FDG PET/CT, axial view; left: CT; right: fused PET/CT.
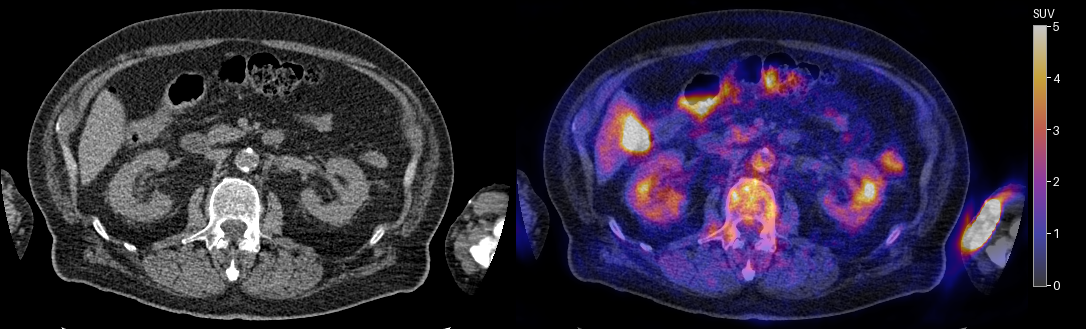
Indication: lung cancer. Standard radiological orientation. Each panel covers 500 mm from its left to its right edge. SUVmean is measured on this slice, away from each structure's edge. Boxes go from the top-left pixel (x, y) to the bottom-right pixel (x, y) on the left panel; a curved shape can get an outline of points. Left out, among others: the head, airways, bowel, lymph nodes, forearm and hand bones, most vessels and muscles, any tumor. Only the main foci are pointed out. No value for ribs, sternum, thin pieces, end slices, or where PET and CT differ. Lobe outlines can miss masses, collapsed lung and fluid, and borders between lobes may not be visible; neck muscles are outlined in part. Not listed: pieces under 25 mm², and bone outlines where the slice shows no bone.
Abdomen.
Structures:
Left kidney: (301, 157) to (368, 223); SUVmean 2.7
Right kidney: (107, 149) to (171, 222); SUVmean 2.5
Liver: (78, 90) to (123, 183); SUVmean 2.1 away from the focus
Pancreas: (208, 124) to (240, 142); SUVmean 2.1
Aorta: (234, 149) to (259, 171); SUVmean 2.7
Inferior vena cava: (206, 149) to (228, 160)
Left deep back muscles: (243, 247) to (317, 296); SUVmean 1.0
Right deep back muscles: (146, 246) to (223, 294); SUVmean 1.1
Left psoas: (264, 194) to (280, 233); SUVmean 1.2
Right psoas: (188, 190) to (203, 226); SUVmean 1.2
Left humerus: (470, 245) to (490, 266); SUVmean 0.4
Vertebrae (parts of two levels): (183, 178) to (267, 251) and (218, 240) to (227, 246) and (240, 240) to (250, 250) and (228, 261) to (237, 279); SUVmean 3.3
Right ribs: (94, 217) to (106, 237) and (124, 243) to (133, 249)
Left rib: (371, 226) to (383, 243)
On PET there is increased uptake at (343, 181) to (358, 200), in or next to the left kidney (peak above SUV 5, the top of the scale). Increased uptake in or close to the right kidney lies at (123, 184) to (132, 191); peak SUV 4.7 in this picture.
Focal uptake at the level of the abdomen, 23 cm left of the midline, at (446, 199) to (484, 249): peak above SUV 5, the top of the scale. There is a focus of increased uptake at the edge of the liver (peak above SUV 5, the top of the scale), at (105, 114) to (133, 151).
There is also increased uptake at (164, 97) to (201, 116) and (250, 73) to (258, 86) (highest among them: peak above SUV 5, the top of the scale), outside the named organs.